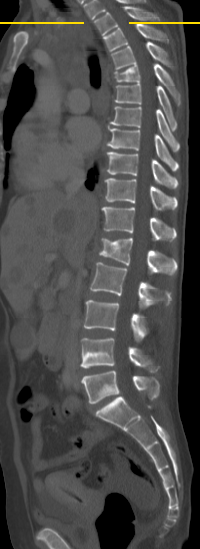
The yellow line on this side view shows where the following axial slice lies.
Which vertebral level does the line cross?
Level: T3.
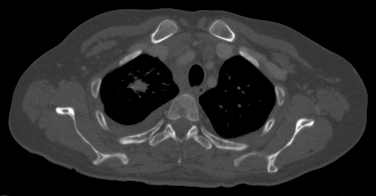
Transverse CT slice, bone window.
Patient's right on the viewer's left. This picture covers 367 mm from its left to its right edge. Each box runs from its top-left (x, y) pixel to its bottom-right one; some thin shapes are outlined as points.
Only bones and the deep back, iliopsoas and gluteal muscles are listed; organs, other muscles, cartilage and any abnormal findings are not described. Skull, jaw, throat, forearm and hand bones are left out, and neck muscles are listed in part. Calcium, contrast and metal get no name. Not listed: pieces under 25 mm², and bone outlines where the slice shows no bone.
Anatomy:
- T3 vertebra: (168, 95) to (199, 121)
- Part of T4: (149, 124) to (174, 146) and (186, 125) to (211, 149)
- Left 1st rib: (239, 49) to (258, 65)
- Left 2nd rib: (276, 85) to (284, 104)
- Left 3rd rib: (265, 119) to (275, 132)
- Left 4th rib: outline (201, 127) (215, 137) (228, 142) (249, 145) (242, 150) (222, 149) (214, 145) (204, 135)
- Right 1st rib: (119, 49) to (141, 62)
- Right 2nd rib: (91, 77) to (101, 96)
- Right 3rd rib: (96, 109) to (105, 129)
- Right 4th rib: outline (161, 121) (163, 123) (147, 140) (130, 142) (129, 144) (120, 144) (117, 141) (120, 137) (143, 133)
- Left clavicle: (210, 21) to (236, 42)
- Right clavicle: (149, 20) to (176, 44)
- Left scapula: outline (300, 117) (312, 119) (313, 124) (301, 129) (280, 152) (275, 161) (275, 171) (268, 171) (267, 160) (255, 154) (234, 165) (233, 160) (244, 154) (253, 151) (270, 154) (283, 146)
- Right scapula: outline (59, 106) (74, 109) (78, 130) (98, 150) (110, 153) (122, 151) (130, 159) (123, 162) (112, 156) (94, 163) (94, 151) (78, 134) (73, 120) (68, 115) (56, 112)
- Left deep back muscles: (185, 143) to (212, 164)
- Right deep back muscles: (148, 140) to (176, 162)